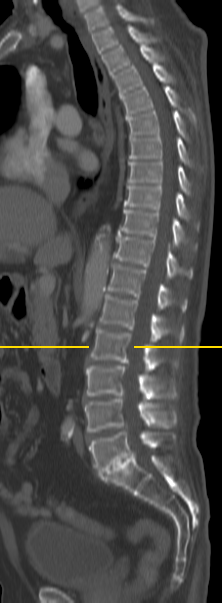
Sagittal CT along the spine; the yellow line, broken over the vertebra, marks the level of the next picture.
The slice is at L2.
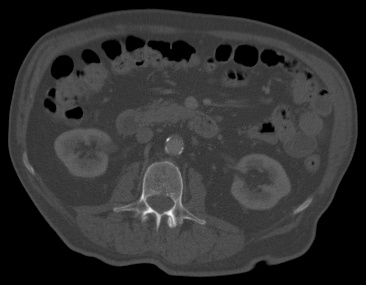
CT, axial slice, bone window.
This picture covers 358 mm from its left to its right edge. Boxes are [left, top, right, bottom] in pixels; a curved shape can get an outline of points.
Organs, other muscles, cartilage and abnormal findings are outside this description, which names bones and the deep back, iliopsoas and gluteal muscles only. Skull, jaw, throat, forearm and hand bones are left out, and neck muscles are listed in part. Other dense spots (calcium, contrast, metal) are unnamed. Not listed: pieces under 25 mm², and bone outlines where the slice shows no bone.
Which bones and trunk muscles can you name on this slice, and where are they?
The part of L1 is at [167, 217, 172, 225]. L2 vertebra: outline 155,162 177,166 182,177 180,202 193,216 205,220 203,224 183,218 180,224 173,225 172,217 163,215 156,230 154,213 141,215 132,208 116,212 115,208 140,201 144,172. Left 11th rib: [293, 197, 312, 213]. Right 11th rib: [23, 151, 32, 173]. Left deep back muscles: [163, 223, 239, 261]. The right deep back muscles are at [81, 214, 151, 252]. The left psoas is at [189, 171, 203, 210]. Right psoas at [113, 165, 135, 201].